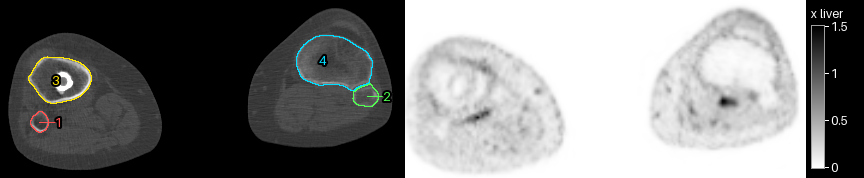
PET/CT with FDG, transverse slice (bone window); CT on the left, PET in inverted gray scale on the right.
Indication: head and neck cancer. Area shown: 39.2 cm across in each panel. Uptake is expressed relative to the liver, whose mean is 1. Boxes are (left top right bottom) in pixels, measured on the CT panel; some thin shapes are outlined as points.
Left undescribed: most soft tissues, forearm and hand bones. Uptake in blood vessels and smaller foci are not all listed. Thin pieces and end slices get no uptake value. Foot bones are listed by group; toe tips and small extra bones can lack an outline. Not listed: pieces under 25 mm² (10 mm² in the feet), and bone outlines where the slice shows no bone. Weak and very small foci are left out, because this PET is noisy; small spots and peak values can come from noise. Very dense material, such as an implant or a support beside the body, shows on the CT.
Level of the knees.
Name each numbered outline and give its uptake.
1: right fibula, mean uptake 0.2 times the liver's
2: left fibula, mean uptake 0.1 times the liver's
3: right tibia, mean uptake 0.2 times the liver's
4: left tibia, mean uptake 0.1 times the liver's
A focus of increased uptake lies in the left knee region, at (314 97 330 106); peak uptake 1.4 times the liver's mean. There is a focus of increased uptake in the right knee region (peak uptake 1.4 times the liver's mean), at (64 111 83 120). A blood vessel, other physiologic uptake, inflammation or a lesion can look like this.